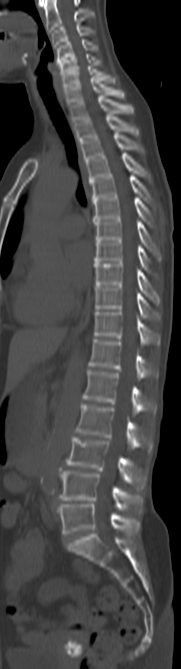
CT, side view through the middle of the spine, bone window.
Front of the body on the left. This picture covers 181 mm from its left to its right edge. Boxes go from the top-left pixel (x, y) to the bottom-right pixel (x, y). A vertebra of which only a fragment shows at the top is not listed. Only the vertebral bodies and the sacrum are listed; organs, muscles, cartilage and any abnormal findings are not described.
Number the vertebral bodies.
Vertebral levels from the top down:
C2: (43, 0) to (61, 32) (only partly shown)
C3: (52, 30) to (67, 43)
C4: (57, 45) to (72, 59)
C5: (60, 60) to (76, 71)
C6: (63, 72) to (78, 85)
C7: (66, 87) to (81, 101)
T1: (70, 104) to (86, 119)
T2: (75, 120) to (94, 137)
T3: (81, 140) to (101, 158)
T4: (87, 159) to (109, 179)
T5: (93, 177) to (114, 197)
T6: (95, 198) to (119, 218)
T7: (98, 222) to (120, 239)
T8: (96, 243) to (120, 260)
T9: (96, 264) to (122, 284)
T10: (96, 288) to (120, 308)
T11: (95, 312) to (121, 335)
T12: (90, 340) to (120, 366)
L1: (85, 372) to (117, 401)
L2: (78, 405) to (113, 435)
L3: (68, 439) to (107, 467)
L4: (63, 471) to (98, 500)
L5: (59, 504) to (94, 531)
Sacrum and coccyx: (66, 531) to (153, 659)